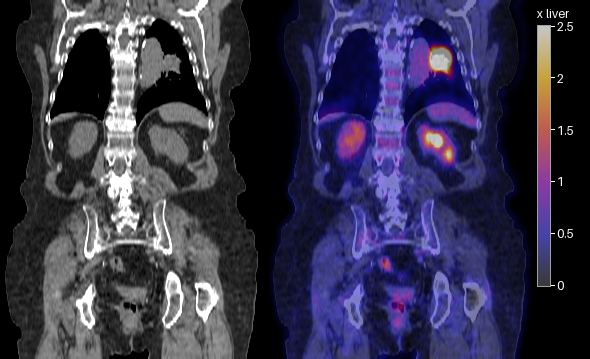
FDG PET/CT, coronal view; CT on the left, PET fused with CT on the right.
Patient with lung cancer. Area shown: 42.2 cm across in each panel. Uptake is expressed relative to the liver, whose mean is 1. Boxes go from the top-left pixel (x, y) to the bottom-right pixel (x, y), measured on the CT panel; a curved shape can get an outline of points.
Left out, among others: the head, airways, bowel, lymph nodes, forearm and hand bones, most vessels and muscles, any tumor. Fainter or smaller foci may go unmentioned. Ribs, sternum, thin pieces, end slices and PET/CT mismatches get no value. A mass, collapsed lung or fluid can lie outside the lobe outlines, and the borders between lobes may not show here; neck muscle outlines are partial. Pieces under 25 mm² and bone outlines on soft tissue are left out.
The plane lies in the back part of the trunk.
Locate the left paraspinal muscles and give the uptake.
At (134, 181) to (162, 208) and (130, 0) to (147, 18); about 0.3 x liver.
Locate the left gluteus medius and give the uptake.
At (165, 203) to (195, 261); about 0.3 x liver.
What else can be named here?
Right pelvic bone: (76, 284) to (94, 327); about 0.3 x liver
Left pelvic bone: (162, 272) to (183, 327); about 0.4 x liver
Left iliac bone: (154, 200) to (172, 255); about 0.5 x liver
Left scapula: outline (199, 0) (207, 0) (198, 12) (198, 18) (202, 25) (207, 77) (204, 74) (203, 41) (197, 19) (193, 18) (192, 15) (179, 15) (179, 9) (189, 12) (190, 9) (195, 8)
Liver: (59, 116) to (70, 118)
Lower lobe of the left lung: outline (154, 22) (164, 22) (168, 28) (172, 28) (177, 36) (180, 37) (181, 46) (184, 47) (188, 56) (188, 65) (191, 66) (191, 74) (194, 78) (196, 90) (204, 100) (204, 111) (202, 108) (198, 108) (197, 105) (192, 105) (191, 102) (184, 102) (183, 99) (169, 99) (168, 102) (161, 102) (160, 105) (148, 108) (137, 124) (136, 116) (139, 100) (146, 93) (148, 87) (157, 83) (159, 75) (165, 72) (166, 75) (177, 75) (178, 78) (183, 78) (186, 74) (186, 56) (180, 46) (176, 46) (175, 43) (163, 43) (161, 46) (156, 36) (146, 36) (146, 31) (152, 27); about 0.3 x liver
Left kidney: (148, 125) to (187, 161); about 2.0 x liver
Right scapula: outline (61, 0) (64, 0) (69, 12) (84, 12) (84, 15) (78, 15) (77, 18) (69, 18) (65, 22) (64, 27) (66, 30) (62, 34) (62, 40) (58, 47) (59, 55) (62, 58) (60, 61) (56, 61) (59, 37) (63, 22) (67, 18) (67, 9) (64, 8)
Left ribs: (143, 16) to (154, 27) and (171, 22) to (183, 33) and (139, 28) to (143, 33) and (184, 37) to (190, 46) and (133, 37) to (137, 46) and (189, 53) to (195, 61) and (193, 66) to (198, 74) and (198, 81) to (202, 93) and (206, 100) to (209, 108) and (209, 119) to (212, 130) and (203, 140) to (207, 149)
Right gluteus medius: (64, 209) to (86, 252); about 0.3 x liver
Upper lobe of the right lung: (82, 31) to (95, 36)
Right paraspinal muscles: (105, 0) to (123, 24) and (91, 197) to (112, 214); about 0.4 x liver
Spleen: (159, 103) to (205, 127); about 0.8 x liver
Lower lobe of the right lung: (51, 31) to (109, 118); about 0.3 x liver
Sacrum: (99, 215) to (155, 249); about 0.5 x liver
Right iliac bone: (83, 206) to (98, 258); about 0.6 x liver
Left femur: (196, 281) to (218, 321); about 0.2 x liver
Vertebrae (parts of 16 levels): (126, 0) to (128, 5) and (124, 12) to (129, 21) and (117, 16) to (142, 27) and (109, 25) to (121, 36) and (128, 28) to (136, 33) and (115, 37) to (132, 55) and (114, 56) to (134, 68) and (114, 66) to (134, 80) and (114, 81) to (134, 93) and (111, 94) to (132, 108) and (109, 109) to (131, 121) and (108, 122) to (134, 130) and (106, 134) to (134, 152) and (107, 153) to (131, 164) and (101, 169) to (144, 196) and (129, 184) to (133, 193) and (108, 187) to (111, 196) and (118, 190) to (130, 205) and outline (124, 203) (127, 203) (131, 212) (135, 212) (137, 218) (133, 218) (132, 214) (121, 214) (120, 218) (113, 221) (113, 215) (115, 215) (116, 212) (121, 211); about 0.7 x liver
Right kidney: (69, 122) to (96, 155); about 1.3 x liver
Aorta: (141, 37) to (161, 86); about 0.7 x liver
Left psoas muscle: (137, 150) to (148, 174); about 0.3 x liver
Right gluteus maximus: (44, 237) to (74, 296); about 0.4 x liver
Right ribs: (74, 22) to (107, 33) and (108, 34) to (113, 46) and (67, 37) to (74, 46) and (110, 47) to (113, 55) and (61, 53) to (66, 65) and (58, 69) to (61, 83) and (50, 91) to (54, 102) and (45, 112) to (49, 124) and (48, 140) to (52, 149) and (58, 165) to (60, 171)
Left gluteus maximus: (193, 234) to (217, 280); about 0.3 x liver
Right psoas muscle: (93, 147) to (103, 177); about 0.4 x liver
On PET there is increased uptake at (158, 134) to (174, 146) and (178, 150) to (183, 158), in or next to the left kidney (highest among them: peak above the display maximum of 2.5 x liver).
Focal uptake in the left lung field, in or next to the lower lobe of the left lung, at (161, 47) to (184, 74): peak above the display maximum of 2.5 x liver.